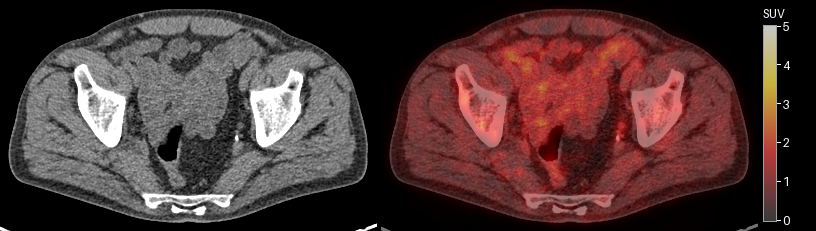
PET/CT with FDG, axial view; left: CT; right: fused PET/CT.
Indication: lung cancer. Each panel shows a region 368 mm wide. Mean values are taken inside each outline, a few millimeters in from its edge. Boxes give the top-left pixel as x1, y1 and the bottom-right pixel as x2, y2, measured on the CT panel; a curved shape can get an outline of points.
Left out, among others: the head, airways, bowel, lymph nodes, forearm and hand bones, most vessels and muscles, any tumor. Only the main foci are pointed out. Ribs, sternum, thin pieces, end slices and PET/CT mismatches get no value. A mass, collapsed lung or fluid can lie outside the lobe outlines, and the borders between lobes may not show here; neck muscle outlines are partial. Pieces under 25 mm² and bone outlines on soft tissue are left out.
Pelvic level.
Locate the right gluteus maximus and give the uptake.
Outline 26,142 32,142 50,155 92,165 120,179 139,196 142,206 130,207 102,192 38,174 27,163; SUVmean about 0.7.
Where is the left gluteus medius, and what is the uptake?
At x1=280 y1=85 x2=349 y2=158; SUVmean about 0.9.
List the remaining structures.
Right iliac or femoral artery: x1=121 y1=59 x2=131 y2=69
Right gluteus medius: x1=27 y1=85 x2=71 y2=154; SUVmean about 0.9
Right iliac vein: x1=129 y1=67 x2=140 y2=86
Right iliopsoas: x1=67 y1=50 x2=126 y2=92; SUVmean about 1.0
Left ilium and acetabulum: x1=250 y1=70 x2=302 y2=146; SUVmean about 1.4
Sacrum: x1=143 y1=193 x2=231 y2=214; SUVmean about 0.8
Left iliac or femoral vein: x1=238 y1=67 x2=252 y2=90
Left gluteus minimus: x1=286 y1=76 x2=323 y2=140; SUVmean about 1.0
Left external iliac or femoral artery: x1=249 y1=59 x2=260 y2=70
Right gluteus minimus: x1=49 y1=73 x2=94 y2=140; SUVmean about 1.0
Left iliopsoas: x1=252 y1=51 x2=314 y2=86; SUVmean about 0.9
Right ilium: x1=73 y1=65 x2=125 y2=146; SUVmean about 1.5
Left gluteus maximus: outline 347,147 348,163 340,171 284,184 257,200 237,203 238,196 267,168 283,162 333,155; SUVmean about 0.9